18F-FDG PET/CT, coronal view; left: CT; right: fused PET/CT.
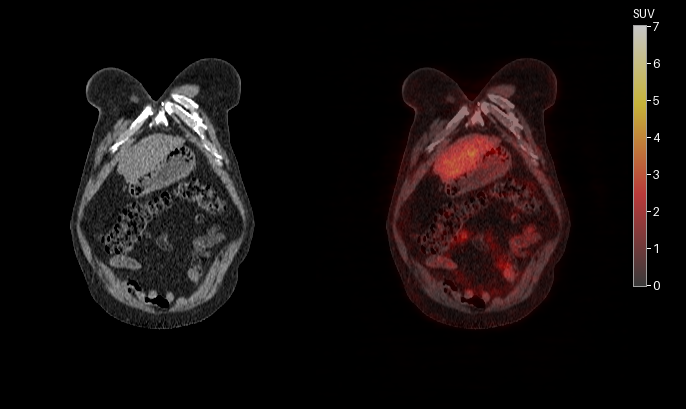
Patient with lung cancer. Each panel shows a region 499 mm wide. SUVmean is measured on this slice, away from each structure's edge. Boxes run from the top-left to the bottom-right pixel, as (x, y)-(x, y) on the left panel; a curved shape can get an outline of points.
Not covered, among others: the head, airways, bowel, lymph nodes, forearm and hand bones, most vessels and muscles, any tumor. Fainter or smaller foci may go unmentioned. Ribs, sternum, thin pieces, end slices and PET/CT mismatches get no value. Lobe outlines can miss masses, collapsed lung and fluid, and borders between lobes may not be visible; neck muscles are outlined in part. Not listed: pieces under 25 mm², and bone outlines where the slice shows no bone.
The plane lies in the front part of the trunk.
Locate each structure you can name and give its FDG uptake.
Liver, (117, 133)-(182, 181), SUVmean 2.5. Stomach (129, 144)-(195, 196): SUVmean 1.3. Sternum: (155, 103)-(165, 123) and (151, 109)-(153, 112).